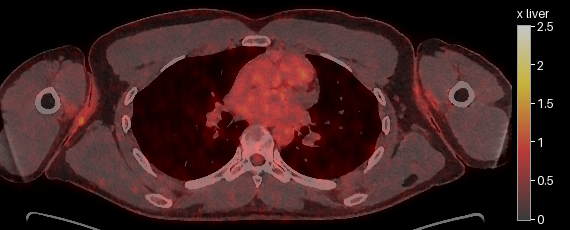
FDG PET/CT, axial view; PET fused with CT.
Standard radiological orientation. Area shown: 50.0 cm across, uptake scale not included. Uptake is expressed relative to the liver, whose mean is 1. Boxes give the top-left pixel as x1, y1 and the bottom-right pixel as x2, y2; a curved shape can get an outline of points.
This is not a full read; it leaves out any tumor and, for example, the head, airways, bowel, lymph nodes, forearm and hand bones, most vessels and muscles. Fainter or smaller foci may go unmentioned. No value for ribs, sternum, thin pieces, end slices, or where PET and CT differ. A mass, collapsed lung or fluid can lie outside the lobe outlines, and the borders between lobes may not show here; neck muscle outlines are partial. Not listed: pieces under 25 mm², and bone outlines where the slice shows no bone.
Thoracic level.
Left lower lobe x1=281 y1=131 x2=366 y2=179: mean uptake 0.3 times the liver's. Right lower lobe, x1=130 y1=114 x2=246 y2=180, mean uptake 0.2 times the liver's. Right middle lobe, x1=135 y1=80 x2=231 y2=117, mean uptake 0.2 times the liver's. The left upper lobe is at x1=308 y1=54 x2=381 y2=157, mean uptake 0.2 times the liver's. The right upper lobe is at outline 238,46 260,46 263,50 239,65 232,79 214,84 152,88 137,100 134,106 137,113 133,113 136,92 173,63 193,55 214,54, mean uptake 0.2 times the liver's. Left atrium x1=240 y1=90 x2=288 y2=119: mean uptake 0.8 times the liver's. Right atrium: x1=237 y1=67 x2=250 y2=82. The aorta is at x1=253 y1=65 x2=278 y2=87 and x1=273 y1=125 x2=294 y2=145, mean uptake 0.8 times the liver's. Main pulmonary artery: x1=281 y1=60 x2=310 y2=85. Left deep back muscles, x1=261 y1=177 x2=299 y2=203, mean uptake 0.3 times the liver's. The right deep back muscles are at x1=214 y1=175 x2=253 y2=202, mean uptake 0.3 times the liver's. Left humerus, x1=450 y1=80 x2=475 y2=107, mean uptake 0.1 times the liver's. Right humerus, x1=35 y1=88 x2=60 y2=114, mean uptake 0.1 times the liver's. Left scapula at x1=347 y1=195 x2=361 y2=203. Right scapula at x1=150 y1=195 x2=171 y2=207. Sternum: x1=242 y1=35 x2=269 y2=45. The vertebrae (parts of two levels) are at x1=224 y1=126 x2=289 y2=182 and x1=253 y1=177 x2=260 y2=188, mean uptake 0.4 times the liver's. Right ribs: x1=161 y1=56 x2=183 y2=71 and x1=124 y1=87 x2=136 y2=105 and x1=123 y1=115 x2=130 y2=132 and outline 238,148 241,152 239,161 223,177 197,188 186,186 188,181 199,180 219,170 234,156 and x1=134 y1=149 x2=156 y2=176. Left ribs at x1=321 y1=53 x2=351 y2=71 and x1=374 y1=89 x2=385 y2=105 and x1=383 y1=116 x2=388 y2=134 and x1=365 y1=147 x2=382 y2=171 and outline 275,150 296,172 331,181 334,185 331,188 317,188 291,178 274,161.